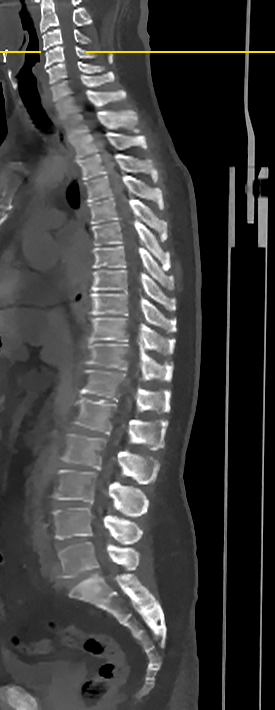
Sagittal CT along the spine; the yellow line, broken over the vertebra, marks the level of the next picture.
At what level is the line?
Level: C4.
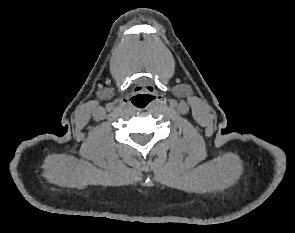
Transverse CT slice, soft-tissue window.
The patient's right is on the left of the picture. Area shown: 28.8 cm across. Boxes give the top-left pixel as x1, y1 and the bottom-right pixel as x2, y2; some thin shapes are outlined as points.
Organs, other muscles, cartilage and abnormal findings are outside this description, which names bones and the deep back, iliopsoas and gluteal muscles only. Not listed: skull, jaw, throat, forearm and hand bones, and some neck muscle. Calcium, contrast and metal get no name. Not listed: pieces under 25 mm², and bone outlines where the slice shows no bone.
C4 vertebra at x1=112 y1=116 x2=171 y2=166.